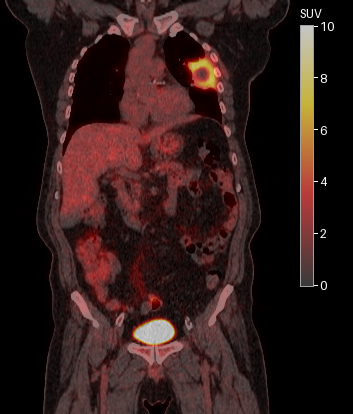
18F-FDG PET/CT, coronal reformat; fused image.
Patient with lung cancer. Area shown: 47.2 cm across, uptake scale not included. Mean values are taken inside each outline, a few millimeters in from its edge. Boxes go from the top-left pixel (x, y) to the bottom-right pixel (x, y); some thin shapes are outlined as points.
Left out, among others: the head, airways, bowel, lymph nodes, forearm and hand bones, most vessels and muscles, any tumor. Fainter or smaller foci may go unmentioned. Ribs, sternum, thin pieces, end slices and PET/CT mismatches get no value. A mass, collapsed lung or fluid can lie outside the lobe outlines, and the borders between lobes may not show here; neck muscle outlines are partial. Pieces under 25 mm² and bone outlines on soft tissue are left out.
The plane lies in the middle of the trunk.
[{"structure": "urinary bladder", "location": "(134, 320) to (173, 344)", "uptake": "peak above SUV 10, the top of the scale"}, {"structure": "liver", "location": "(59, 124) to (165, 226)", "uptake": "SUVmean 2.3"}, {"structure": "left lower lobe", "location": "(203, 114) to (220, 123)"}, {"structure": "right lower lobe", "location": "outline (101, 114) (117, 116) (117, 123) (94, 121) (93, 123) (78, 126) (70, 135) (70, 138) (67, 139) (63, 151) (69, 124) (76, 122) (80, 118) (100, 116)"}, {"structure": "right middle lobe", "location": "(69, 86) to (121, 123)", "uptake": "SUVmean 0.3, well below the liver"}, {"structure": "left upper lobe", "location": "outline (180, 32) (190, 37) (203, 52) (201, 57) (197, 55) (195, 59) (187, 59) (185, 62) (192, 81) (189, 85) (202, 90) (214, 90) (220, 113) (196, 113) (196, 105) (191, 98) (190, 90) (176, 80) (176, 77) (167, 66) (163, 48) (164, 43) (168, 37) (175, 37)", "uptake": "SUVmean 0.5, well below the liver"}, {"structure": "right upper lobe", "location": "(73, 36) to (128, 91)", "uptake": "SUVmean 0.4, well below the liver"}, {"structure": "pancreas", "location": "(129, 182) to (142, 211) and (154, 159) to (181, 173)", "uptake": "SUVmean 2.0, similar to the liver"}, {"structure": "stomach", "location": "(150, 133) to (183, 158)", "uptake": "SUVmean 2.1, similar to the liver"}, {"structure": "myocardium", "location": "outline (165, 84) (182, 86) (192, 99) (192, 110) (179, 123) (174, 123) (173, 125) (154, 123) (148, 111) (148, 107) (158, 118) (173, 120) (185, 110) (187, 103) (178, 91) (158, 93) (158, 88)", "uptake": "SUVmean 1.4, below the liver"}, {"structure": "right atrium", "location": "(118, 84) to (147, 125)", "uptake": "SUVmean 1.6, below the liver"}, {"structure": "left ventricle", "location": "(146, 92) to (186, 119)", "uptake": "SUVmean 1.8, below the liver"}, {"structure": "aorta", "location": "(127, 37) to (154, 102)", "uptake": "SUVmean 1.6, below the liver"}, {"structure": "left iliac or femoral artery", "location": "(185, 317) to (192, 329)"}, {"structure": "right iliac artery", "location": "(115, 313) to (123, 329)"}, {"structure": "left external iliac or femoral vein", "location": "(183, 326) to (190, 336)"}, {"structure": "right external iliac or femoral vein", "location": "(116, 324) to (123, 338)"}, {"structure": "inferior vena cava", "location": "(129, 126) to (137, 132)"}, {"structure": "portal and splenic vein", "location": "(115, 165) to (140, 179) and (157, 170) to (163, 175)", "uptake": "SUVmean 1.5, below the liver"}, {"structure": "pulmonary artery", "location": "(148, 58) to (162, 78)", "uptake": "SUVmean 1.6, below the liver"}, {"structure": "left gluteus minimus", "location": "(224, 298) to (231, 308)"}, {"structure": "right gluteus minimus", "location": "(75, 309) to (78, 316)"}, {"structure": "left iliopsoas", "location": "(194, 290) to (222, 359)", "uptake": "SUVmean 0.8"}, {"structure": "right iliopsoas", "location": "(88, 303) to (112, 366)", "uptake": "SUVmean 0.8"}, {"structure": "left pubic bone", "location": "(155, 341) to (180, 362)", "uptake": "SUVmean 1.9"}, {"structure": "left ilium", "location": "outline (226, 285) (229, 285) (232, 289) (223, 303) (222, 308) (216, 313) (212, 323) (209, 323) (210, 318) (221, 302) (221, 292)", "uptake": "SUVmean 1.6"}, {"structure": "right pubic bone", "location": "(129, 343) to (153, 362)", "uptake": "SUVmean 2.1"}, {"structure": "right ilium", "location": "(71, 290) to (90, 317) and (93, 322) to (95, 325)", "uptake": "SUVmean 1.9"}, {"structure": "left clavicle", "location": "(154, 11) to (176, 33)", "uptake": "SUVmean 1.3"}, {"structure": "right clavicle", "location": "(116, 13) to (136, 35)", "uptake": "SUVmean 1.6"}, {"structure": "right ribs", "location": "(108, 26) to (114, 33) and (95, 36) to (100, 42) and (80, 49) to (86, 55) and (71, 60) to (77, 68) and (69, 73) to (73, 81) and (68, 88) to (72, 96) and (66, 107) to (70, 119) and (60, 133) to (65, 143) and (57, 161) to (61, 173) and (54, 191) to (56, 198)"}, {"structure": "left ribs", "location": "(172, 24) to (181, 31) and (190, 34) to (196, 40) and (202, 43) to (209, 50) and (210, 54) to (217, 61) and (214, 69) to (220, 76) and (218, 82) to (222, 93) and (219, 103) to (225, 113) and (224, 127) to (229, 136) and (232, 154) to (235, 164) and (236, 184) to (239, 190)"}]
A focus of increased uptake lies in the chest, left of the midline, next to the left upper lobe, at (186, 56) to (217, 89); peak SUV 8.3 in this picture.
There is increased uptake outside the named organs at (151, 298) to (155, 301) (peak SUV 4.7 in this picture).